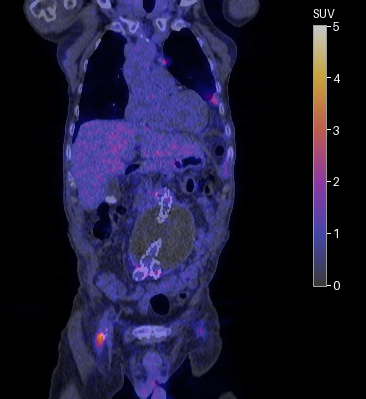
[18F]FDG PET/CT, coronal reformat; PET fused with CT.
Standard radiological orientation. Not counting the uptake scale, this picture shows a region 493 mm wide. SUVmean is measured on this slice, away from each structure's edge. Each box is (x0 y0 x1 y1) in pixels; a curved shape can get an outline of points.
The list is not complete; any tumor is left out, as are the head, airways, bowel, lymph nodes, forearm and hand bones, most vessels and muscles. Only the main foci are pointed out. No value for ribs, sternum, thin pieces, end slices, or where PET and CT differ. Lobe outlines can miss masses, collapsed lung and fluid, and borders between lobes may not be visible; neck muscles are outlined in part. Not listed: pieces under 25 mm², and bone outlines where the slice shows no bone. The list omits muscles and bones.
The plane lies in the front part of the trunk.
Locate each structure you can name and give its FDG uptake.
[{"structure": "gallbladder", "location": "(107 176 119 198)", "uptake": "SUVmean 0.5, below the liver"}, {"structure": "liver", "location": "(72 120 201 211)", "uptake": "SUVmean 1.2"}, {"structure": "right middle lobe", "location": "(77 90 127 125)", "uptake": "SUVmean 0.3, well below the liver"}, {"structure": "left upper lobe", "location": "(163 30 214 100)", "uptake": "SUVmean 0.3, well below the liver"}, {"structure": "right upper lobe", "location": "(82 32 127 93)", "uptake": "SUVmean 0.2, well below the liver"}, {"structure": "pancreas", "location": "(138 163 161 173)"}, {"structure": "stomach", "location": "(151 155 203 173)", "uptake": "SUVmean 0.9, below the liver"}, {"structure": "left thyroid lobe", "location": "(149 0 165 18)", "uptake": "SUVmean 1.0, below the liver"}, {"structure": "right thyroid lobe", "location": "(134 0 144 16) and (146 15 148 18)", "uptake": "SUVmean 0.9, below the liver"}, {"structure": "myocardium", "location": "outline 178,90 193,90 200,94 205,101 208,111 208,123 200,132 187,132 176,128 164,115 163,112 169,109 184,126 193,127 194,129 201,125 203,112 195,96 188,93 171,102 170,94", "uptake": "SUVmean 0.7, below the liver"}, {"structure": "right atrium", "location": "(124 94 151 125)", "uptake": "SUVmean 0.9, below the liver"}, {"structure": "left ventricle", "location": "(164 94 202 128)", "uptake": "SUVmean 0.8, below the liver"}, {"structure": "right ventricle", "location": "(146 112 175 132)", "uptake": "SUVmean 0.9, below the liver"}, {"structure": "aorta", "location": "(124 41 161 104)", "uptake": "SUVmean 1.0, below the liver"}, {"structure": "right femoral artery", "location": "(99 313 106 338)"}, {"structure": "right iliac artery", "location": "(134 266 148 278)", "uptake": "SUVmean 1.2, similar to the liver"}, {"structure": "right femoral vein", "location": "(107 324 112 338)"}, {"structure": "portal and splenic vein", "location": "(124 152 135 160)"}, {"structure": "pulmonary artery", "location": "(151 67 173 89)", "uptake": "SUVmean 0.8, below the liver"}]